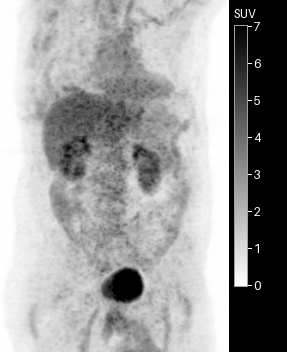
FDG PET of the trunk, maximum intensity projection, seen from 25° right of the front (right anterior oblique), from the shoulders to the upper thighs; darker means more uptake.
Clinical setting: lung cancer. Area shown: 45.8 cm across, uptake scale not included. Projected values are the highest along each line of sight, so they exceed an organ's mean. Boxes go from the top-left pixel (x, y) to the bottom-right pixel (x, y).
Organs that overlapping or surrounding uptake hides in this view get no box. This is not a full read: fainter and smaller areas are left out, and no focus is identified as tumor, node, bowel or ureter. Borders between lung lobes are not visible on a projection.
Heart, (99, 60) to (175, 107), peak SUV 4.7 in this picture. Liver (40, 91) to (150, 173): projected value about SUV 4.2. The right kidney is at (53, 133) to (95, 188), peak above SUV 7, the top of the scale. Left kidney, (128, 140) to (164, 197), peak SUV 6.7 in this picture. Urinary bladder, (100, 267) to (144, 305), peak above SUV 7, the top of the scale.